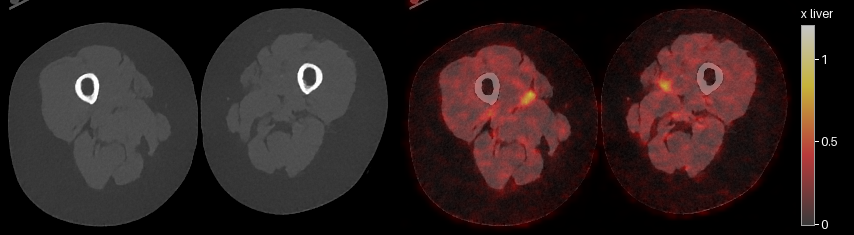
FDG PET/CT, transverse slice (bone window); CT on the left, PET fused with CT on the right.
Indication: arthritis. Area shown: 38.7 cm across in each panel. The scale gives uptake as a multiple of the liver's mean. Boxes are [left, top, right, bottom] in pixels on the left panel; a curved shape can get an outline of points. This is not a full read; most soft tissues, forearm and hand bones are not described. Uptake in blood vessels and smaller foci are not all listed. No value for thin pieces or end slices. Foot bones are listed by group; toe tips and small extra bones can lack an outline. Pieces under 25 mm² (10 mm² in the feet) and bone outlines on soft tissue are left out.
Thigh level.
[{"structure": "left femur", "location": "[297, 61, 323, 93]", "uptake": "mean uptake 0.1 times the liver's"}, {"structure": "right femur", "location": "[74, 71, 99, 104]", "uptake": "mean uptake 0.1 times the liver's"}]